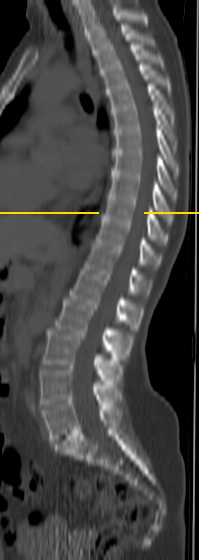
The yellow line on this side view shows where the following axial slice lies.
The line crosses the T10 vertebral body.
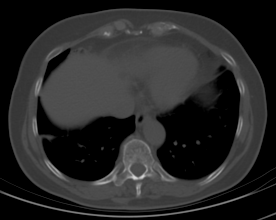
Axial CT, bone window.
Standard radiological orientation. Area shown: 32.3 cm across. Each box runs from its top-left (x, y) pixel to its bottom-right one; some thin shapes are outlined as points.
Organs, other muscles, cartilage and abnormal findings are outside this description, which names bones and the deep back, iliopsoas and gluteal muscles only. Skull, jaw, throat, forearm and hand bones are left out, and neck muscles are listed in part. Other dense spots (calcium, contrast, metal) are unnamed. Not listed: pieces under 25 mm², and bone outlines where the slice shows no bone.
Part of T9 at (136, 183) to (140, 195). T10 vertebra at (114, 139) to (160, 185). The left 6th rib is at (223, 53) to (235, 66). The left 7th rib is at (237, 79) to (243, 95). The left 8th rib is at (236, 117) to (242, 137). Left 9th rib: (199, 165) to (224, 185). The left 10th rib is at (153, 162) to (174, 181). Right 6th rib at (46, 47) to (62, 61). The right 7th rib is at (35, 77) to (41, 95). Right 8th rib at (32, 117) to (37, 136). Right 9th rib: (45, 160) to (66, 180). The right 10th rib is at (93, 167) to (119, 184). Left deep back muscles: (142, 181) to (184, 196). Right deep back muscles at (92, 183) to (134, 197).